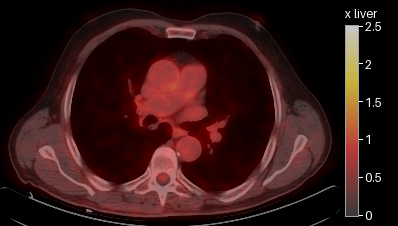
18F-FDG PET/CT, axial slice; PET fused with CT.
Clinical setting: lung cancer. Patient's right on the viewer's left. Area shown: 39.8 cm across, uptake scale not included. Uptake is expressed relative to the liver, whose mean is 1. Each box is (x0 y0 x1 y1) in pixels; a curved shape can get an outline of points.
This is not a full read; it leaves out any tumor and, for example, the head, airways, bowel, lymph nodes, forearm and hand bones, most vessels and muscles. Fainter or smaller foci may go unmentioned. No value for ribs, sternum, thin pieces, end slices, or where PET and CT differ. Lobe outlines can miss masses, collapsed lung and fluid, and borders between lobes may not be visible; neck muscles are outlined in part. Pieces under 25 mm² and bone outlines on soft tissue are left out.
Thoracic level.
The lower lobe of the left lung is at (182 132 265 190), about 0.3 x liver. The lower lobe of the right lung is at (86 124 171 181), about 0.3 x liver. Upper lobe of the left lung, (185 35 273 143), about 0.2 x liver. Upper lobe of the right lung, (71 29 185 160), about 0.2 x liver. The aorta is at (147 61 178 89) and (176 135 201 161), about 0.7 x liver. Pulmonary artery (141 64 205 115) and (212 130 221 140): about 0.7 x liver. Left paraspinal muscles, (167 194 199 208), about 0.4 x liver. The right paraspinal muscles are at (129 192 158 207), about 0.4 x liver. The left scapula is at outline 299,135 306,138 303,147 282,171 263,184 267,178 287,164 291,157 295,140. Right scapula at outline 44,146 49,146 52,148 61,170 66,175 73,180 90,187 93,191 93,194 91,194 84,186 66,177 60,171 57,163 54,160 44,157 40,153 40,149. The sternum is at (166 27 195 38). Vertebrae (parts of two levels): (155 148 167 154) and (169 150 174 156) and outline 160,152 174,157 175,181 183,187 187,196 172,190 151,189 144,193 135,191 150,179 152,159 and (158 191 166 203). The right ribs are at (64 81 74 118) and (67 138 79 164) and outline 148,168 149,177 146,180 133,189 126,191 122,189 124,184 137,179 and (90 176 109 190). The left ribs are at (270 79 280 121) and (262 141 274 167) and (177 172 204 195) and (220 182 252 201).